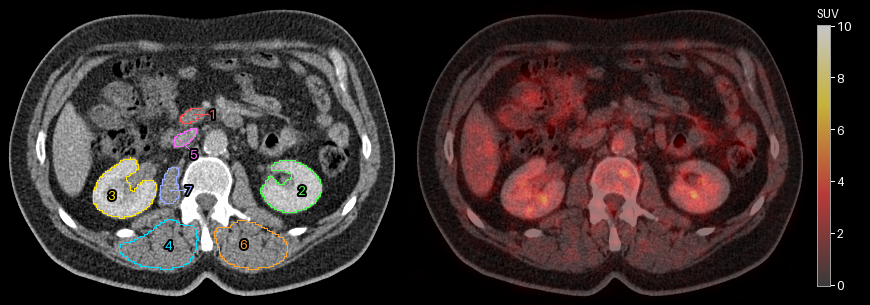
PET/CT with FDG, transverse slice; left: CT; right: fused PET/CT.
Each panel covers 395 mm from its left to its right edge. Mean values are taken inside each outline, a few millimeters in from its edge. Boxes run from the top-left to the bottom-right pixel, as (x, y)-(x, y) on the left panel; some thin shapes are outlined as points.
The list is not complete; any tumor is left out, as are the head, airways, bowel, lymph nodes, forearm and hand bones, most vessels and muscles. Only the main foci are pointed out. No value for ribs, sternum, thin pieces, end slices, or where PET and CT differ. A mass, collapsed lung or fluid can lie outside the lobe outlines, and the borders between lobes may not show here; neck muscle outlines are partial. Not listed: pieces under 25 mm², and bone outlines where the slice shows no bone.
Abdominal level.
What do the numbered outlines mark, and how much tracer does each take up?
1: pancreas
2: left kidney, mean SUV 2.7
3: right kidney, mean SUV 2.9
4: right paraspinal muscles, mean SUV 1.0
5: IVC, mean SUV 1.6
6: left paraspinal muscles, mean SUV 1.0
7: right psoas muscle, mean SUV 1.1
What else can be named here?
Liver: (53, 102)-(92, 195); mean SUV 2.1
Aorta: (204, 130)-(227, 153); mean SUV 2.2
Left psoas muscle: (233, 164)-(253, 206); mean SUV 1.2
Vertebrae (parts of two levels): (180, 158)-(250, 224) and (189, 210)-(197, 220) and (212, 212)-(219, 220) and (201, 229)-(211, 249); mean SUV 2.5
Right ribs: (37, 133)-(44, 161) and (59, 208)-(75, 226) and (116, 230)-(130, 235)
Left ribs: (362, 134)-(369, 156) and (344, 196)-(355, 213) and (290, 228)-(306, 233)
On PET there is increased uptake at (282, 190)-(290, 199) and (291, 178)-(296, 182), in or next to the left kidney (brightest of these: SUV up to 5.7 here). On PET there is increased uptake at (112, 180)-(117, 185), (119, 208)-(124, 213) and (128, 194)-(139, 204), in or next to the right kidney (brightest of these: SUV up to 5.3 here).